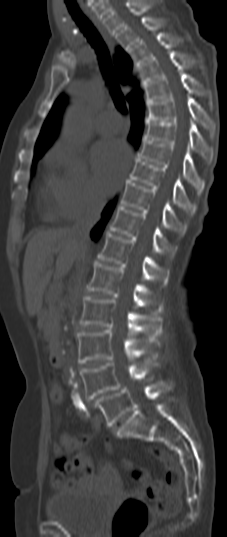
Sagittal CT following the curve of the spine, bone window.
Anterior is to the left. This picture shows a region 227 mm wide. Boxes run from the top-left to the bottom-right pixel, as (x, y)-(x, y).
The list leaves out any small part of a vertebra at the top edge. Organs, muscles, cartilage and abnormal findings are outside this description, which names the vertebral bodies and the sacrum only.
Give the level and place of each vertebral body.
Vertebral bodies, top to bottom:
C7: (94, 0)-(110, 15) (only partly shown)
T1: (104, 15)-(120, 29)
T2: (116, 28)-(135, 46)
T3: (130, 44)-(150, 62)
T4: (140, 61)-(162, 80)
T5: (145, 79)-(169, 99)
T6: (148, 101)-(175, 119)
T7: (148, 121)-(175, 142)
T8: (142, 141)-(172, 164)
T9: (131, 162)-(163, 185)
T10: (122, 183)-(155, 209)
T11: (113, 210)-(143, 236)
T12: (101, 237)-(132, 265)
L1: (89, 266)-(121, 293)
L2: (81, 297)-(113, 326)
L3: (78, 330)-(112, 361)
L4: (81, 364)-(118, 397)
L5: (98, 390)-(133, 421)
Sacrum and coccyx: (116, 405)-(203, 521)